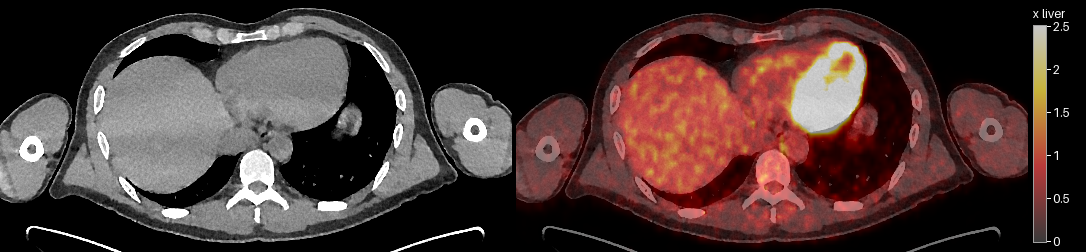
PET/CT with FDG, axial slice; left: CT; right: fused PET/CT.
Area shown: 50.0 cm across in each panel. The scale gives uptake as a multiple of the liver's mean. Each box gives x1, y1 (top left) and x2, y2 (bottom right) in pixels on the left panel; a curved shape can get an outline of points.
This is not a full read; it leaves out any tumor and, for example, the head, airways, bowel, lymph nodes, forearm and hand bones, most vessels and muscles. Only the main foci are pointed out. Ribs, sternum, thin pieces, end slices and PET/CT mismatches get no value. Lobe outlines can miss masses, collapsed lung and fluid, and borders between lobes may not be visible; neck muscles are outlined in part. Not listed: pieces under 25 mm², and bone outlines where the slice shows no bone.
Level of the lung bases and upper abdomen.
[{"structure": "liver", "location": "x1=104 y1=56 x2=234 y2=193", "uptake": "here 1.0 times the whole liver's mean"}, {"structure": "left lower lobe", "location": "x1=281 y1=88 x2=395 y2=201", "uptake": "mean uptake 0.3 times the liver's"}, {"structure": "right lower lobe", "location": "outline 224,156 237,156 231,175 225,184 206,198 183,207 167,207 140,192 156,196 178,193 205,176 216,160", "uptake": "mean uptake 0.4 times the liver's"}, {"structure": "right middle lobe", "location": "x1=116 y1=34 x2=215 y2=70", "uptake": "mean uptake 0.2 times the liver's"}, {"structure": "left upper lobe", "location": "x1=348 y1=42 x2=390 y2=93", "uptake": "mean uptake 0.1 times the liver's"}, {"structure": "myocardium", "location": "outline 317,40 334,41 345,52 348,77 344,96 337,110 316,127 307,130 283,127 272,119 272,103 301,55", "uptake": "above 2.5 times the liver's mean, the top of the scale"}, {"structure": "right atrium", "location": "x1=232 y1=101 x2=247 y2=114"}, {"structure": "left ventricle", "location": "x1=291 y1=46 x2=340 y2=116", "uptake": "mean uptake 2.3 times the liver's"}, {"structure": "right ventricle", "location": "x1=220 y1=38 x2=316 y2=111", "uptake": "mean uptake 0.9 times the liver's"}, {"structure": "aorta", "location": "x1=269 y1=134 x2=292 y2=159", "uptake": "mean uptake 0.8 times the liver's"}, {"structure": "inferior vena cava", "location": "x1=219 y1=126 x2=252 y2=153", "uptake": "mean uptake 0.8 times the liver's"}, {"structure": "left deep back muscles", "location": "x1=261 y1=203 x2=316 y2=228", "uptake": "mean uptake 0.5 times the liver's"}, {"structure": "right deep back muscles", "location": "x1=198 y1=203 x2=253 y2=230", "uptake": "mean uptake 0.5 times the liver's"}, {"structure": "left humerus", "location": "x1=464 y1=117 x2=487 y2=141", "uptake": "mean uptake 0.3 times the liver's"}, {"structure": "right humerus", "location": "x1=18 y1=136 x2=43 y2=162", "uptake": "mean uptake 0.2 times the liver's"}, {"structure": "sternum", "location": "x1=232 y1=30 x2=266 y2=41"}, {"structure": "vertebrae (parts of two levels)", "location": "x1=239 y1=150 x2=274 y2=184 and x1=232 y1=188 x2=281 y2=205 and x1=255 y1=209 x2=258 y2=222", "uptake": "mean uptake 0.9 times the liver's"}, {"structure": "right ribs", "location": "x1=118 y1=38 x2=143 y2=57 and x1=94 y1=88 x2=103 y2=114 and x1=98 y1=134 x2=108 y2=159 and x1=120 y1=178 x2=140 y2=202 and x1=163 y1=209 x2=189 y2=217"}, {"structure": "left ribs", "location": "x1=366 y1=43 x2=390 y2=73 and x1=395 y1=91 x2=405 y2=111 and x1=394 y1=124 x2=402 y2=148 and x1=372 y1=163 x2=388 y2=190 and x1=316 y1=201 x2=347 y2=210"}]